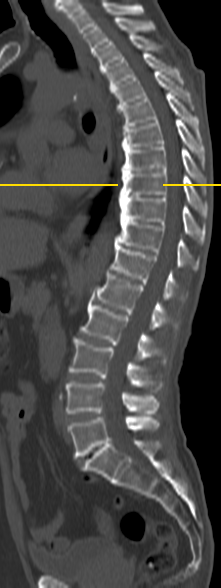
The yellow line on this side view shows where the following axial slice lies.
The slice is at T9.
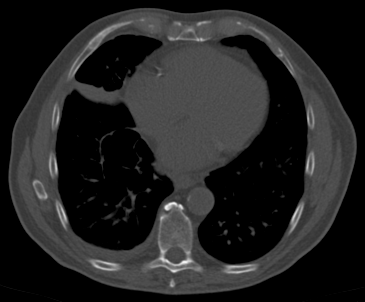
CT, axial slice, bone window.
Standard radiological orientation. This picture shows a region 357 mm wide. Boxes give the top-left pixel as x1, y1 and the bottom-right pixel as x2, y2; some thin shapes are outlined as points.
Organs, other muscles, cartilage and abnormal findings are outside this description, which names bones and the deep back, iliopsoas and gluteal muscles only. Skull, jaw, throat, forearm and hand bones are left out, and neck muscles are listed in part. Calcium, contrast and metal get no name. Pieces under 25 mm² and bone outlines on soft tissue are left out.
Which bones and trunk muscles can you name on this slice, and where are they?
Part of T8 at x1=169 y1=279 x2=173 y2=287. The T9 vertebra is at x1=142 y1=202 x2=204 y2=273. The left rib 5 is at x1=275 y1=48 x2=295 y2=76. Left rib 6: x1=307 y1=106 x2=314 y2=130. Left rib 7: x1=305 y1=152 x2=314 y2=176. Left rib 8 at x1=288 y1=203 x2=303 y2=234. The left rib 9 is at x1=222 y1=265 x2=257 y2=273. The right rib 5 is at x1=67 y1=40 x2=98 y2=80. The right rib 6 is at x1=51 y1=105 x2=58 y2=130. Right rib 7 at x1=50 y1=154 x2=56 y2=177. Right rib 8 at x1=56 y1=202 x2=67 y2=230. The right rib 9 is at x1=90 y1=260 x2=123 y2=270. The sternum is at x1=170 y1=25 x2=198 y2=40. Right scapula at x1=33 y1=180 x2=47 y2=198. Left paraspinal muscles at x1=179 y1=272 x2=223 y2=287. Right paraspinal muscles: x1=127 y1=269 x2=167 y2=285.